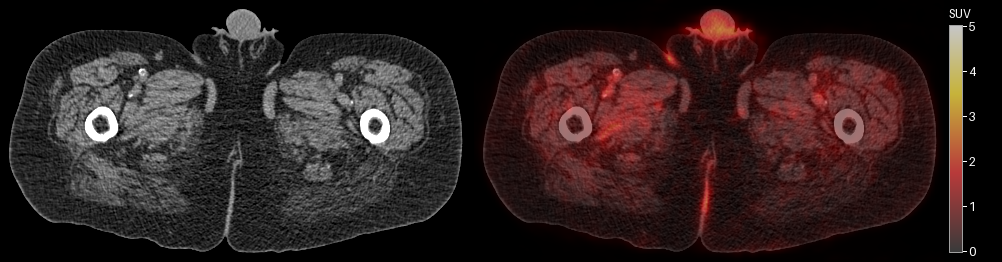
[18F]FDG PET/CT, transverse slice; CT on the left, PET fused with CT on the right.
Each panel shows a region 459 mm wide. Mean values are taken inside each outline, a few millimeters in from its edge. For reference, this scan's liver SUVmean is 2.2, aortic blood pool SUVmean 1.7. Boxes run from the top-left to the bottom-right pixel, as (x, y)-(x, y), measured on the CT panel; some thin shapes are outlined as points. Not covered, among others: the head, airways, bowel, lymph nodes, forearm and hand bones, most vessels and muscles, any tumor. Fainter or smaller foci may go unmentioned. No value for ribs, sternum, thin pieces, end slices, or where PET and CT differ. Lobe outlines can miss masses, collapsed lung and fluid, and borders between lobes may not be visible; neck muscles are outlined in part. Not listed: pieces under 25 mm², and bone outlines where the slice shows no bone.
Level of the upper thighs, below the pelvic bones.
[{"structure": "left gluteus maximus", "location": "(288, 160)-(387, 219)", "uptake": "mean SUV 0.4"}, {"structure": "right gluteus maximus", "location": "(80, 157)-(182, 212)", "uptake": "mean SUV 0.5"}, {"structure": "left femur", "location": "(360, 108)-(389, 143)", "uptake": "mean SUV 0.6"}, {"structure": "right femur", "location": "(85, 106)-(117, 141)", "uptake": "mean SUV 0.7"}]